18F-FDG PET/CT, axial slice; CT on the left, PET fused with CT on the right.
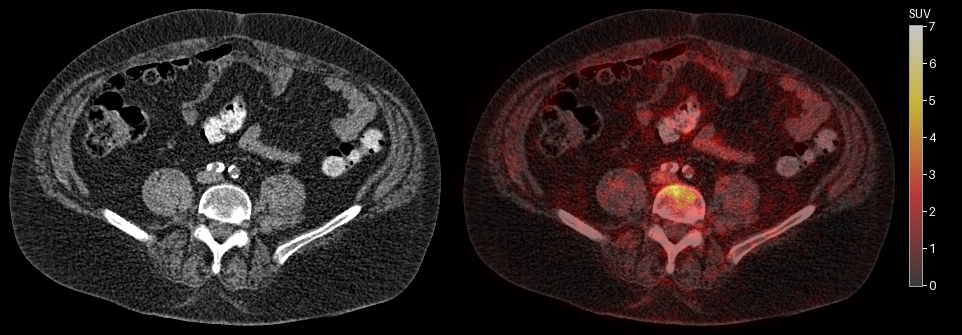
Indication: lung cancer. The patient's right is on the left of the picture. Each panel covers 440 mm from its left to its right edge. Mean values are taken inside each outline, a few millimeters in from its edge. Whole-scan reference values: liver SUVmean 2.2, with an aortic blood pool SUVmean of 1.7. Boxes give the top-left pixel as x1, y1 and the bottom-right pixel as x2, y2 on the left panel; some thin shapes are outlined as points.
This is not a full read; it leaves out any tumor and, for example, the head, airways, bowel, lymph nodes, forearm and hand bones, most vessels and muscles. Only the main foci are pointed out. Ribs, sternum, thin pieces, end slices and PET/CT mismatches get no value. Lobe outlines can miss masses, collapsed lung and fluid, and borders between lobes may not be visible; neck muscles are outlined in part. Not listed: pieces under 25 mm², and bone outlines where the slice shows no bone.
Level of the iliac crests.
[{"structure": "left common iliac artery", "location": "x1=228 y1=165 x2=239 y2=177"}, {"structure": "right common iliac artery", "location": "x1=207 y1=161 x2=222 y2=173"}, {"structure": "left common iliac vein", "location": "x1=213 y1=175 x2=222 y2=180"}, {"structure": "right common iliac vein", "location": "x1=197 y1=171 x2=212 y2=184"}, {"structure": "left deep back muscles", "location": "x1=225 y1=249 x2=273 y2=290", "uptake": "SUVmean 0.7"}, {"structure": "right deep back muscles", "location": "x1=154 y1=235 x2=209 y2=284", "uptake": "SUVmean 0.7"}, {"structure": "left gluteus medius", "location": "x1=305 y1=229 x2=349 y2=253"}, {"structure": "left psoas", "location": "x1=259 y1=175 x2=302 y2=227", "uptake": "SUVmean 1.0"}, {"structure": "right psoas", "location": "x1=145 y1=169 x2=193 y2=214", "uptake": "SUVmean 1.0"}, {"structure": "left ilium", "location": "outline 354,205 361,206 355,216 303,244 281,264 277,262 274,252 279,246 321,228", "uptake": "SUVmean 1.2"}, {"structure": "right ilium", "location": "outline 100,209 109,209 129,221 131,225 150,235 152,241 140,241 111,224"}, {"structure": "vertebrae (parts of two levels)", "location": "x1=199 y1=185 x2=250 y2=222 and outline 202,229 206,229 213,241 220,246 234,235 241,235 242,245 233,245 222,252 218,271 213,270 213,251 199,237 and x1=242 y1=232 x2=247 y2=242", "uptake": "SUVmean 2.1 outside the foci"}]
Focal uptake in the spine, at x1=211 y1=185 x2=230 y2=198: peak SUV 5.4 in this picture. There is a focus of increased uptake in the spine (peak SUV 4.5 in this picture), at x1=233 y1=193 x2=239 y2=199.